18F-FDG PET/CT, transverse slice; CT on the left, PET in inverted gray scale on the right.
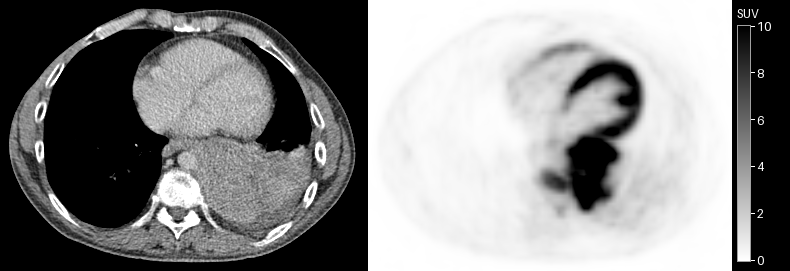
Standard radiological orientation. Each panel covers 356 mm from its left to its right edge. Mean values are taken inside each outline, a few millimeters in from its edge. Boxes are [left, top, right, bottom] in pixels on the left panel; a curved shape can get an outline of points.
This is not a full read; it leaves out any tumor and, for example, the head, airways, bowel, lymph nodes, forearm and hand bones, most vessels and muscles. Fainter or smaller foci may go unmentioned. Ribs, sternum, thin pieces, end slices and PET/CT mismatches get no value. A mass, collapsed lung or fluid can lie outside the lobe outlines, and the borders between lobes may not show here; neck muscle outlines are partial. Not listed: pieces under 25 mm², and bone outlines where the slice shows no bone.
The slice passes through the chest.
Anatomy and uptake:
- Right lower lobe: [45, 109, 166, 226]; SUVmean 0.3
- Right middle lobe: [48, 30, 170, 119]; SUVmean 0.3
- Left upper lobe: [243, 40, 310, 150]; SUVmean 0.6
- Myocardium: outline 239,61 258,67 270,87 269,115 255,131 247,134 234,134 228,127 249,120 259,105 259,86 249,72 205,89 199,93 198,99 194,97 194,90 205,76; above SUV 10, the top of the scale
- Left atrium: [174, 104, 227, 134]; SUVmean 2.0
- Right atrium: [131, 66, 192, 128]; SUVmean 1.5
- Left ventricle: [197, 73, 259, 126]; SUVmean 3.3
- Right ventricle: [162, 40, 244, 91]; SUVmean 2.7
- Aorta: [177, 152, 198, 169]
- Left deep back muscles: [183, 227, 233, 251]; SUVmean 0.6
- Right deep back muscles: [125, 224, 172, 248]; SUVmean 0.8
- Sternum: [174, 20, 199, 30]
- Vertebrae (parts of two levels): [157, 173, 202, 208] and [157, 209, 170, 217] and [185, 212, 196, 219] and [159, 218, 198, 237]
- Right ribs: [46, 66, 62, 86] and [36, 103, 45, 122] and [36, 141, 42, 162] and [50, 195, 78, 225] and [133, 197, 157, 226]
- Left ribs: [267, 46, 295, 72] and [311, 104, 324, 128] and [316, 143, 324, 165] and [304, 183, 316, 208] and [202, 205, 219, 229] and [254, 223, 289, 245]
An area of increased uptake lies in the chest, left of the midline, next to the spine, covering [171, 141, 256, 215]; peak above SUV 10, the top of the scale.